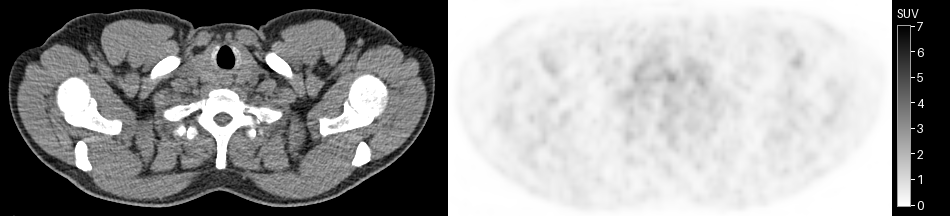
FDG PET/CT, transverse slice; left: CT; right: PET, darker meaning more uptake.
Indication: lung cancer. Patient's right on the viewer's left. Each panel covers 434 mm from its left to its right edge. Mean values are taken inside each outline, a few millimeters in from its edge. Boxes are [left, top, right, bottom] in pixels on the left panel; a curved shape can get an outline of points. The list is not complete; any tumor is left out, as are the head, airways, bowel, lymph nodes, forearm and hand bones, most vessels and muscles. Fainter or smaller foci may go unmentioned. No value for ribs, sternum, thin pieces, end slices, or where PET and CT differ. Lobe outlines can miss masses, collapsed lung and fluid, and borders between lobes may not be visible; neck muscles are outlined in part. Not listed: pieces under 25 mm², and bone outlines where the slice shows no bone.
Lower neck and top of the chest.
Left thyroid lobe at [238, 66, 248, 81]. The right thyroid lobe is at [202, 70, 212, 80]. Left deep back muscles [228, 132, 254, 163]: SUVmean 0.7. The right deep back muscles are at [186, 132, 214, 160], SUVmean 0.7. The left clavicle is at [266, 54, 292, 78], SUVmean 0.4. Right clavicle, [150, 57, 178, 80], SUVmean 0.8. Left humerus, [346, 74, 387, 121], SUVmean 0.5. Right humerus [56, 76, 94, 120]: SUVmean 0.6. The left scapula is at [319, 103, 370, 134] and [353, 142, 371, 165], SUVmean 0.8. Right scapula [68, 101, 121, 134] and [74, 141, 90, 170]: SUVmean 0.9. The vertebrae (parts of three levels) are at [209, 88, 237, 100] and outline 209,99 239,102 242,114 259,122 256,126 240,124 228,136 224,168 217,168 217,139 197,120 and [188, 127, 196, 138] and [248, 130, 254, 135], SUVmean 1.1. Right ribs: [165, 104, 198, 120] and [178, 126, 184, 134]. The left rib is at [249, 108, 280, 122].